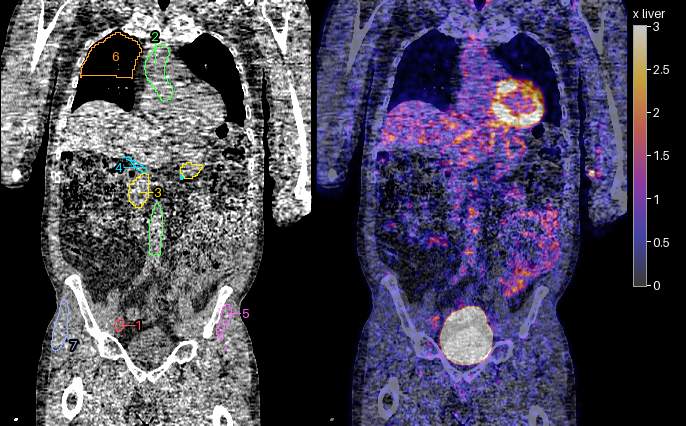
18F-FDG PET/CT, coronal view; CT on the left, PET fused with CT on the right.
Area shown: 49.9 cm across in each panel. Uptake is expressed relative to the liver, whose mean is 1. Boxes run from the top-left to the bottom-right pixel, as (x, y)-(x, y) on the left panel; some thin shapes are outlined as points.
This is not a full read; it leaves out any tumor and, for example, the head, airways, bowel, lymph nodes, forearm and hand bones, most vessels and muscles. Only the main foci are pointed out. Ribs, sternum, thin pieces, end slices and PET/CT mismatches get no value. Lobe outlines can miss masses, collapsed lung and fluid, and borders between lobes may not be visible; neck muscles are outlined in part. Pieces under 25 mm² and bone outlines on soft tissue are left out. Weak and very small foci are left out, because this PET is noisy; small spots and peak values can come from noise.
The plane lies in the middle of the trunk.
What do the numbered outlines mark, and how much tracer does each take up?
1: right iliac vein
2: aorta, mean uptake 0.9 times the liver's
3: pancreas, mean uptake 0.7 times the liver's
4: portal and splenic vein
5: left gluteus minimus, mean uptake 0.3 times the liver's
6: right upper lobe, mean uptake 0.2 times the liver's
7: right gluteus medius, mean uptake 0.3 times the liver's
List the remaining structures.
Urinary bladder: (127, 335)-(169, 361); peak above 3 times the liver's mean, the top of the scale
Liver: (61, 101)-(182, 169); mean uptake on this slice 1.0 times the whole liver's mean
Right middle lobe: (72, 76)-(132, 112); mean uptake 0.3 times the liver's
Left upper lobe: (180, 37)-(244, 126); mean uptake 0.3 times the liver's
Stomach: (174, 139)-(206, 163); mean uptake 0.9 times the liver's
Myocardium: outline (186, 82) (205, 82) (218, 92) (223, 105) (223, 115) (217, 125) (208, 131) (179, 131) (173, 125) (171, 107) (176, 111) (179, 121) (186, 126) (203, 126) (211, 122) (218, 112) (218, 105) (214, 100) (214, 95) (207, 88) (195, 87) (189, 91) (183, 91) (180, 88); mean uptake 2.5 times the liver's
Right atrium: (140, 83)-(170, 125); mean uptake 0.9 times the liver's
Left ventricle: (171, 88)-(217, 125); mean uptake 2.4 times the liver's
Left common iliac artery: (154, 256)-(160, 273)
Left iliac artery: (169, 313)-(175, 320)
Right iliac artery: (132, 255)-(153, 284) and (116, 312)-(121, 318); mean uptake 0.9 times the liver's
Left iliac vein: (173, 321)-(182, 336); mean uptake 0.9 times the liver's
Inferior vena cava: (138, 233)-(142, 239)
Pulmonary artery: (167, 61)-(184, 80); mean uptake 0.9 times the liver's
Left gluteus medius: (222, 316)-(243, 347); mean uptake 0.3 times the liver's
Right gluteus minimus: (68, 290)-(81, 333); mean uptake 0.2 times the liver's
Left iliopsoas: (178, 290)-(217, 337) and (200, 357)-(218, 390); mean uptake 0.3 times the liver's
Right iliopsoas: (84, 290)-(116, 333) and (84, 366)-(91, 378); mean uptake 0.4 times the liver's
Left hip bone: outline (186, 340) (196, 341) (196, 355) (182, 364) (176, 361) (171, 362) (157, 380) (151, 383) (148, 380) (151, 370) (162, 366) (175, 347); mean uptake 0.6 times the liver's
Left ilium: outline (223, 285) (231, 287) (231, 292) (224, 300) (217, 323) (213, 324) (210, 336) (204, 339) (202, 337) (204, 326) (218, 306) (219, 291); mean uptake 0.3 times the liver's
Right hip bone: outline (71, 274) (78, 275) (82, 295) (99, 330) (114, 337) (132, 365) (138, 367) (144, 373) (144, 380) (140, 383) (130, 372) (125, 359) (110, 359) (100, 355) (96, 341) (86, 328) (77, 297) (71, 287) (65, 284) (65, 278); mean uptake 0.5 times the liver's
Left clavicle: (174, 16)-(192, 31) and (216, 0)-(227, 3); mean uptake 0.4 times the liver's
Right clavicle: (133, 13)-(150, 28); mean uptake 0.6 times the liver's
Left femur: (212, 404)-(232, 425); mean uptake 0.2 times the liver's
Right femur: (62, 376)-(82, 419) and (89, 347)-(95, 353); mean uptake 0.2 times the liver's
Left humerus: (261, 0)-(291, 58) and outline (289, 79) (298, 101) (304, 129) (306, 149) (304, 188) (308, 193) (307, 201) (297, 200) (294, 194) (302, 167) (302, 154) (292, 106); mean uptake 0.1 times the liver's
Right humerus: outline (40, 0) (68, 0) (68, 2) (58, 13) (30, 74) (41, 12) and (12, 168)-(19, 181); mean uptake 0.1 times the liver's
Left scapula: (245, 0)-(253, 5)
Sternum: (143, 25)-(179, 39)
Right ribs: (121, 25)-(134, 34) and (102, 28)-(111, 34) and (84, 40)-(93, 47) and (77, 56)-(83, 65) and (72, 76)-(76, 87) and (68, 95)-(72, 106) and (59, 117)-(65, 128) and (56, 148)-(59, 157) and (55, 173)-(59, 181)
Left ribs: (188, 28)-(201, 41) and (214, 34)-(222, 40) and (230, 47)-(236, 55) and (236, 63)-(242, 72) and (242, 83)-(246, 94) and (246, 105)-(250, 118) and (247, 129)-(253, 141) and (249, 158)-(252, 169) and (249, 184)-(252, 192)
Increased uptake in or close to the urinary bladder lies at (123, 306)-(176, 365); peak above 3 times the liver's mean, the top of the scale. The bladder's area of uptake on PET is larger than its outline on the CT.
Focal uptake in or next to an arm or hand, at (272, 170)-(277, 176): peak above 3 times the liver's mean, the top of the scale.